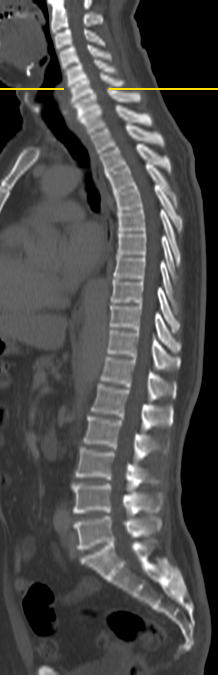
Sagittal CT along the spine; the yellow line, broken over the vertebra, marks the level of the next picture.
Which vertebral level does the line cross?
The line crosses the C6 vertebral body.
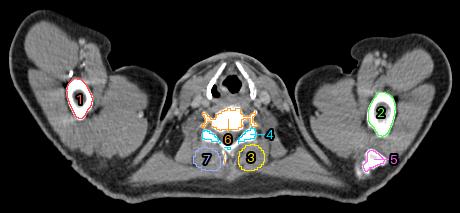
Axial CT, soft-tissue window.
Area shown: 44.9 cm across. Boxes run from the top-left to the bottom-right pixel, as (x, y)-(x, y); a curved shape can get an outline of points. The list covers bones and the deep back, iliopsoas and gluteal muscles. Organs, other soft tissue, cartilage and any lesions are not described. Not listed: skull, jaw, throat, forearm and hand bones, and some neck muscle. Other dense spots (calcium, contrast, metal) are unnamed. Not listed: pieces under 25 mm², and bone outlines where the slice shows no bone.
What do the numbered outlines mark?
1: right humerus
2: left humerus
3: left paraspinal muscles (part)
4: C7
5: left scapula
6: C6
7: right paraspinal muscles (part)